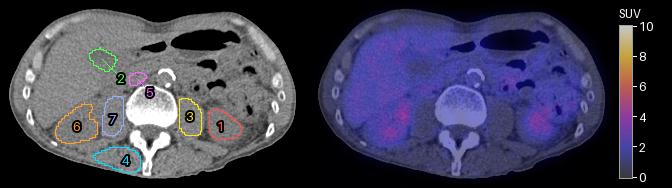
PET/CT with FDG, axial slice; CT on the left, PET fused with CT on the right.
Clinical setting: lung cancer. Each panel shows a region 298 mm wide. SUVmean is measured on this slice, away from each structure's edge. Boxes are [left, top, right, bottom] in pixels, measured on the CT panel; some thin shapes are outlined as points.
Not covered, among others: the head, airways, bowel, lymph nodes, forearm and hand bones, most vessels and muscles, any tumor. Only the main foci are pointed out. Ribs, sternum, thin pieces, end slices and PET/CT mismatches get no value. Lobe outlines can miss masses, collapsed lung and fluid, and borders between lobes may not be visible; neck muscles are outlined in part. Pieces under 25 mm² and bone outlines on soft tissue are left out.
Abdominal level.
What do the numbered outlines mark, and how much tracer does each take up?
1: left kidney, SUVmean about 2.5
2: gallbladder, SUVmean about 1.8
3: left psoas, SUVmean about 0.9
4: right deep back muscles, SUVmean about 0.8
5: inferior vena cava
6: right kidney, SUVmean about 2.6
7: right psoas, SUVmean about 1.1
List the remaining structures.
Liver: [33, 24, 175, 126]; SUVmean about 2.1
Stomach: [164, 30, 238, 60]; SUVmean about 0.8
Aorta: [156, 69, 174, 85]; SUVmean about 1.8
Left deep back muscles: [155, 147, 206, 177]; SUVmean about 0.8
Vertebrae (parts of two levels): [127, 86, 177, 126] and [130, 130, 138, 142] and [161, 132, 169, 145] and outline 138,136 143,139 147,152 152,149 156,139 163,139 164,145 156,149 149,158 151,161 149,174 142,172 145,153 135,146 135,139; SUVmean about 1.8
Right ribs: [25, 70, 31, 78] and [24, 86, 29, 97] and [27, 109, 32, 123]
Left ribs: [273, 76, 281, 85] and [272, 101, 277, 111] and [266, 124, 274, 135]